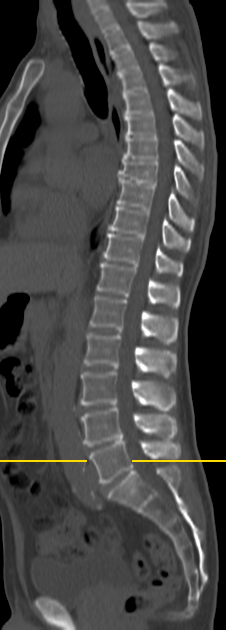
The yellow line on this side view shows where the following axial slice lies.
The slice is at L5.
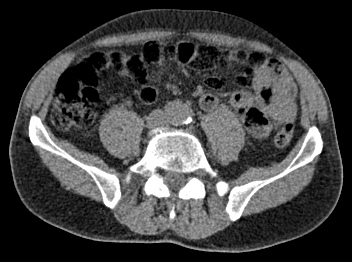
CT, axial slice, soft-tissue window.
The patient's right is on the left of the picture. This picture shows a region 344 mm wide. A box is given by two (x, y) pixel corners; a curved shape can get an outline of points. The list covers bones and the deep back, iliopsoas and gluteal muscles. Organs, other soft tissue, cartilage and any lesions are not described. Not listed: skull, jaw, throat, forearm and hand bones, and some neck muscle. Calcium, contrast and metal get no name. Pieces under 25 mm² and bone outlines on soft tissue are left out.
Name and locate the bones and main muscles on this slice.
[{"structure": "L5 vertebra", "location": "(131, 132)-(214, 175) and (148, 181)-(168, 197) and (180, 184)-(196, 198)"}, {"structure": "left ilium", "location": "outline (312, 125) (321, 135) (321, 151) (285, 177) (257, 189) (248, 198) (241, 215) (231, 220) (226, 205) (232, 188) (278, 175) (299, 154)"}, {"structure": "right ilium", "location": "outline (32, 115) (39, 118) (48, 137) (69, 155) (117, 179) (121, 195) (113, 208) (106, 206) (100, 188) (90, 174) (67, 158) (32, 143) (29, 138)"}, {"structure": "sacrum", "location": "(217, 181)-(227, 195)"}, {"structure": "left deep back muscles", "location": "(180, 201)-(224, 237)"}, {"structure": "right deep back muscles", "location": "(120, 187)-(167, 231)"}, {"structure": "left gluteus medius", "location": "(246, 164)-(313, 214)"}, {"structure": "right gluteus medius", "location": "(37, 150)-(97, 200)"}, {"structure": "left psoas", "location": "(202, 110)-(242, 160)"}, {"structure": "left iliacus", "location": "outline (300, 139) (298, 151) (287, 164) (270, 174) (240, 180) (240, 175) (251, 168) (264, 167) (281, 159)"}, {"structure": "right psoas", "location": "(100, 110)-(142, 155)"}, {"structure": "right iliacus", "location": "outline (55, 139) (71, 142) (81, 150) (93, 153) (104, 161) (105, 166) (86, 163) (74, 157)"}]